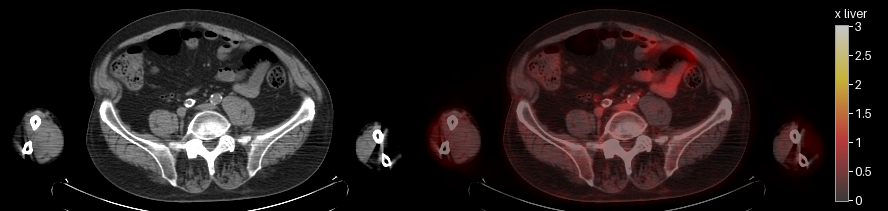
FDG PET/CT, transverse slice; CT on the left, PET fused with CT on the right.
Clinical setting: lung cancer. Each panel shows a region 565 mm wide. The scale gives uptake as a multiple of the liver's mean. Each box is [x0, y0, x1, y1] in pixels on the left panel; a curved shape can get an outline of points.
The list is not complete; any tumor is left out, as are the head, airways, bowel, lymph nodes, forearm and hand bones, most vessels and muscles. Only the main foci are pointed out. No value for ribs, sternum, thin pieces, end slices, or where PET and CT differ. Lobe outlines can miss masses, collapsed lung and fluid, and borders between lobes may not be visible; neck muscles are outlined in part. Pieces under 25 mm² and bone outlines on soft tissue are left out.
The slice passes through the pelvis.
[{"structure": "left iliac artery", "location": "[209, 93, 221, 103]"}, {"structure": "right iliac artery", "location": "[184, 99, 194, 107]"}, {"structure": "left iliac vein", "location": "[197, 102, 215, 110]"}, {"structure": "right common iliac vein", "location": "[177, 107, 185, 116]"}, {"structure": "left deep back muscles", "location": "[217, 157, 245, 188]", "uptake": "mean uptake 0.2 times the liver's"}, {"structure": "right deep back muscles", "location": "[180, 160, 207, 191]", "uptake": "mean uptake 0.3 times the liver's"}, {"structure": "right gluteus maximus", "location": "[152, 178, 160, 182]"}, {"structure": "left gluteus medius", "location": "[264, 123, 310, 164]", "uptake": "mean uptake 0.2 times the liver's"}, {"structure": "right gluteus medius", "location": "outline 103,125 150,156 158,167 157,171 119,157 109,147 102,131", "uptake": "mean uptake 0.3 times the liver's"}, {"structure": "left psoas", "location": "[222, 96, 252, 125]", "uptake": "mean uptake 0.3 times the liver's"}, {"structure": "right psoas", "location": "[150, 111, 176, 135]", "uptake": "mean uptake 0.3 times the liver's"}, {"structure": "right iliopsoas", "location": "[140, 134, 155, 140]"}, {"structure": "left ilium", "location": "outline 307,99 310,99 314,106 312,118 300,123 275,140 261,157 260,168 250,176 247,168 249,155 257,136 270,133 286,124 298,113", "uptake": "mean uptake 0.3 times the liver's"}, {"structure": "right ilium", "location": "outline 105,101 110,102 118,121 128,132 138,138 161,144 168,149 176,174 175,185 162,175 160,166 150,153 113,130 103,120 100,108", "uptake": "mean uptake 0.3 times the liver's"}, {"structure": "sacrum", "location": "[169, 141, 196, 149] and [238, 136, 249, 143] and [222, 136, 232, 141]"}, {"structure": "vertebra", "location": "[187, 111, 229, 139] and outline 222,141 227,143 229,149 214,158 212,173 209,171 207,160 202,155 191,156 196,144 200,144 210,153", "uptake": "mean uptake 0.4 times the liver's"}]